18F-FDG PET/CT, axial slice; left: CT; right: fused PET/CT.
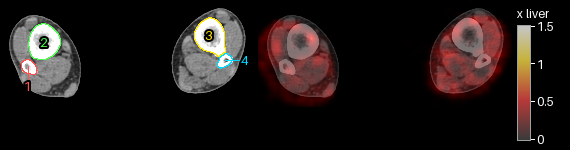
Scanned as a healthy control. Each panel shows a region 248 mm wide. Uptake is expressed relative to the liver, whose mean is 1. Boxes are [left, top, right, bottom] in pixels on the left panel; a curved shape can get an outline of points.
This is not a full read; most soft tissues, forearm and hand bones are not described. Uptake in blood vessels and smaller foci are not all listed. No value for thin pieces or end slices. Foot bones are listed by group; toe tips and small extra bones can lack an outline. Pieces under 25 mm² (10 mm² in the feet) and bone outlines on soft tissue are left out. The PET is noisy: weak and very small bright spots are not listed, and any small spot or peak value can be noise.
Lower legs.
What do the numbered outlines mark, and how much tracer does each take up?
1: right fibula
2: right tibia, mean uptake 0.1 times the liver's
3: left tibia, mean uptake 0.1 times the liver's
4: left fibula